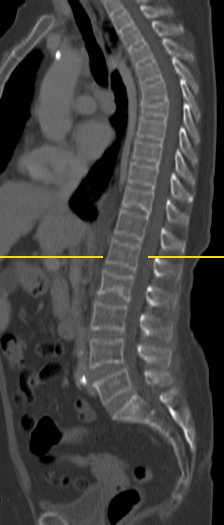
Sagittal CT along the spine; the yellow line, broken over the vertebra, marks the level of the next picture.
The slice is at L1.
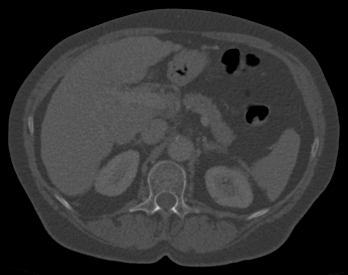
Transverse CT slice, bone window.
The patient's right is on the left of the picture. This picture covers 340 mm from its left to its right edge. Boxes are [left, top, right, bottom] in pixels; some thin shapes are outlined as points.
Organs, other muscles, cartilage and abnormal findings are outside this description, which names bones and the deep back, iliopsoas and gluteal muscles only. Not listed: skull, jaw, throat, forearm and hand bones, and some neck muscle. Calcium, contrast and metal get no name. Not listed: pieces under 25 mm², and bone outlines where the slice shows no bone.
Labeled structures:
- L1: [130, 160, 198, 216]
- Left rib 10: [312, 137, 318, 155]
- Left rib 11: [248, 208, 269, 218]
- Right rib 10: [28, 117, 32, 133]
- Right rib 11: [54, 194, 70, 208]
- Left paraspinal muscles: [171, 216, 230, 250]
- Right paraspinal muscles: [93, 216, 160, 247]